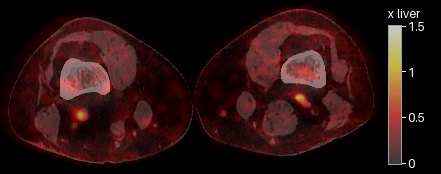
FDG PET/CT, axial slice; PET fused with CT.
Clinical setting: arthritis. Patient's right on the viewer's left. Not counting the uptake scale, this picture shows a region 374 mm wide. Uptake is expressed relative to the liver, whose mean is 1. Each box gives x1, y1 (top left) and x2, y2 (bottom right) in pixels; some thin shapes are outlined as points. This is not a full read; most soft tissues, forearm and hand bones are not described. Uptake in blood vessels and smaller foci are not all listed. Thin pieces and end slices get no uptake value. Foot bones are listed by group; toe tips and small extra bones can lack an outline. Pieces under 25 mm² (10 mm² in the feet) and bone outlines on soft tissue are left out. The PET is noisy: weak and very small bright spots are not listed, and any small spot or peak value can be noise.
Thighs.
[{"structure": "left femur", "location": "x1=280 y1=49 x2=327 y2=88", "uptake": "mean uptake 0.3 times the liver's"}, {"structure": "right femur", "location": "x1=59 y1=58 x2=110 y2=98", "uptake": "mean uptake 0.2 times the liver's"}]